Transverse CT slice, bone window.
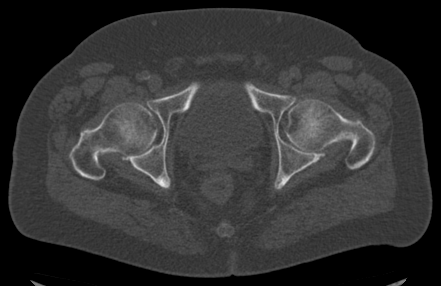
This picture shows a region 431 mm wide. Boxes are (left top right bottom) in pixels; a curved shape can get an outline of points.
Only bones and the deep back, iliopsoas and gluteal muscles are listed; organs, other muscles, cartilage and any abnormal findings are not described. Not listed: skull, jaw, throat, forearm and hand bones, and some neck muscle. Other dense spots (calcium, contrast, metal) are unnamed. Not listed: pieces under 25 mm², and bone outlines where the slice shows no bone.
Pelvic level.
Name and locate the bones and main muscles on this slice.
| Structure | Location |
|---|---|
| left hip bone around the acetabulum | outline 245,82 262,91 295,97 293,107 282,112 279,130 285,137 285,131 297,145 322,152 318,161 297,171 279,190 274,188 279,154 273,120 251,105 242,88 |
| right acetabulum, superior pubic ramus and ischium | outline 193,82 201,83 201,87 192,104 176,114 169,125 165,170 170,184 163,190 123,157 147,148 160,138 162,123 152,110 149,111 151,114 146,110 146,102 175,94 |
| coccyx or lowest sacrum | (217 223 233 236) |
| left femur | (285 98 374 168) |
| right femur | (69 102 157 179) |
| left gluteus maximus | (259 160 392 248) |
| right gluteus maximus | (53 175 199 253) |
| left iliopsoas | (302 71 339 101) |
| right iliopsoas | (103 77 136 99) |